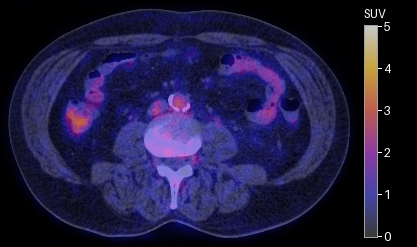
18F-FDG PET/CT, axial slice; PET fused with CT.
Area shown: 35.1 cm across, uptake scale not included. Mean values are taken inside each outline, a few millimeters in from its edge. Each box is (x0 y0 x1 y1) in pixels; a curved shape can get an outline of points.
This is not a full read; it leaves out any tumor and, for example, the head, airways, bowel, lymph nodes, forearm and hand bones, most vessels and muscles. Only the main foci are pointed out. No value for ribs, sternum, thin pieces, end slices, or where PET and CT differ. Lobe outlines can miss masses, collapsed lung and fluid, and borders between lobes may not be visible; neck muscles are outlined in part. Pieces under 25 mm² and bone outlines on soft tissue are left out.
Abdominal level.
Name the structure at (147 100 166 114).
IVC.
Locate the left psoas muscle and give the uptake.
At (205 123 234 160); mean SUV 0.8.
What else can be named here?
Right psoas muscle: (115 123 143 162); mean SUV 0.8
Aorta: (169 92 189 109); mean SUV 2.2
Right paraspinal muscles: (107 175 168 217); mean SUV 0.7
Left paraspinal muscles: (182 172 243 217); mean SUV 0.7
Vertebra: (144 126 200 155) and outline 185,166 191,167 191,174 184,175 178,183 175,206 172,208 172,187 169,178 159,174 158,167 168,167 175,173